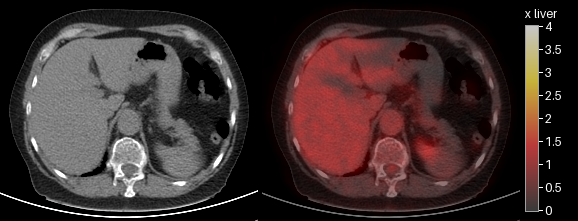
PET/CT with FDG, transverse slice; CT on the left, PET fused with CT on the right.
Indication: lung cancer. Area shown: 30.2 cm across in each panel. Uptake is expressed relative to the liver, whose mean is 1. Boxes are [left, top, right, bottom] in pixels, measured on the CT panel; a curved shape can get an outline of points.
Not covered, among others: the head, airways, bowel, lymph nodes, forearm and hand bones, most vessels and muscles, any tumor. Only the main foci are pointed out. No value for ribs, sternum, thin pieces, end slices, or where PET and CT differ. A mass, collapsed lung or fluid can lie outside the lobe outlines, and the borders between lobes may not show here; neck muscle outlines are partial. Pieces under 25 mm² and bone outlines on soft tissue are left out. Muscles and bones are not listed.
Abdomen.
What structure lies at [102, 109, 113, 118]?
Inferior vena cava.
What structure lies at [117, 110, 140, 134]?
Aorta, mean uptake 0.9 times the liver's.
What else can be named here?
Portal and splenic vein: [87, 87, 103, 97]
Spleen: [158, 145, 202, 176]; mean uptake 0.6 times the liver's
Stomach: [131, 40, 181, 123]; mean uptake 0.2 times the liver's
Pancreas: [162, 112, 197, 144]
Liver: [32, 37, 144, 172]; here 1.0 times the whole liver's mean